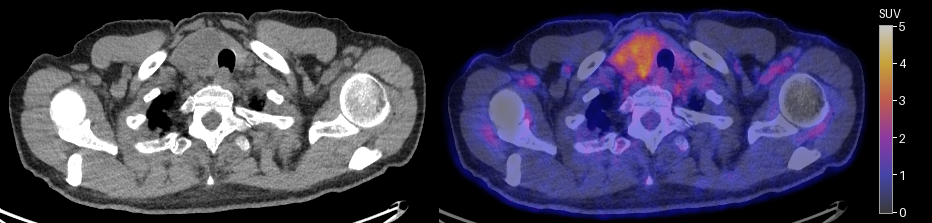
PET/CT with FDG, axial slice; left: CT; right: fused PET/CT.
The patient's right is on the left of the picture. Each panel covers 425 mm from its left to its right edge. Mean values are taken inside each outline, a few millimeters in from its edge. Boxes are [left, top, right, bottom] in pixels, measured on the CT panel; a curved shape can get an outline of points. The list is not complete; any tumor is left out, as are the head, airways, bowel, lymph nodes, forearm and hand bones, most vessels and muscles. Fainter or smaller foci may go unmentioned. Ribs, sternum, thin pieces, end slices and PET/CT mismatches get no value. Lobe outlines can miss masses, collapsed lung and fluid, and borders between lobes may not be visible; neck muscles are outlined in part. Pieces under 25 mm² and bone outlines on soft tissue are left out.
Lower neck and top of the chest.
Structures:
- Right upper lobe: [149, 96, 172, 126]
- Left thyroid lobe: [223, 39, 246, 68]
- Right thyroid lobe: [206, 38, 223, 73]
- Left deep back muscles: [217, 136, 247, 174]; SUVmean about 0.8
- Right deep back muscles: [174, 140, 205, 177]; SUVmean about 0.9
- Left clavicle: [252, 42, 289, 74]; SUVmean about 0.5
- Right clavicle: [138, 53, 164, 80]; SUVmean about 0.4
- Left humerus: [339, 73, 390, 128]; SUVmean about 0.3
- Right humerus: [50, 89, 87, 130]; SUVmean about 0.3
- Left scapula: [309, 113, 359, 142] and [349, 147, 380, 169]; SUVmean about 0.7
- Right scapula: outline 87,119 91,131 100,139 112,141 117,149 115,153 85,150 81,155 80,182 71,184 66,179 67,162 78,148 62,138 58,131 71,130; SUVmean about 0.8
- Vertebrae (parts of three levels): [195, 85, 232, 105] and [189, 106, 249, 153] and [172, 138, 189, 153] and [237, 138, 247, 148]; SUVmean about 1.1
- Right ribs: [144, 89, 160, 101] and [181, 99, 192, 110] and [128, 116, 146, 128] and [137, 134, 176, 152]
- Left ribs: [266, 91, 282, 103] and [234, 107, 292, 128]
A focus of increased uptake lies in the lower neck or upper chest, right of the midline, at [193, 43, 199, 53]; peak SUV 3.7 in this picture. A focus of increased uptake lies in the lower neck or upper chest, near the midline, next to the right thyroid lobe, at [200, 60, 209, 75]; peak SUV 3.7 in this picture.